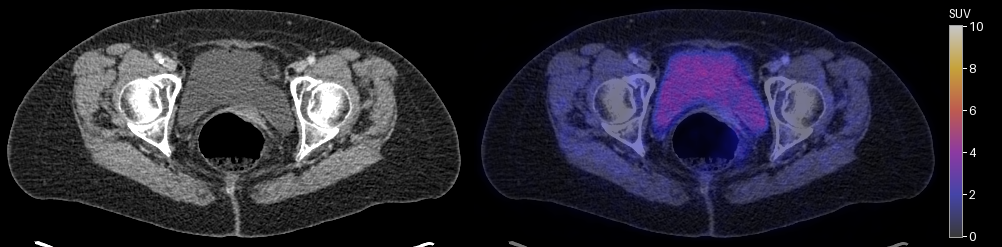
PET/CT with FDG, axial slice; CT on the left, PET fused with CT on the right.
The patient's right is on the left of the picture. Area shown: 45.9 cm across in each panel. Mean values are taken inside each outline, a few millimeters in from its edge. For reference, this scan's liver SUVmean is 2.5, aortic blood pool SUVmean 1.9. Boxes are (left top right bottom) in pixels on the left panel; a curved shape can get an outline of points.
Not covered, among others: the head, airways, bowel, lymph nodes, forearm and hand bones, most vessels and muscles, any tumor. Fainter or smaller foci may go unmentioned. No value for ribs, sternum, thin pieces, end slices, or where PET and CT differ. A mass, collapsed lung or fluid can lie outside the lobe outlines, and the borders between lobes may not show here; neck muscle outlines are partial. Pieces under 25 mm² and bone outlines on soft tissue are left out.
Pelvic level.
Urinary bladder, (182 49 286 110), peak SUV 4.2 in this picture. The left external iliac or femoral artery is at (307 56 315 64). Right external iliac or femoral artery at (154 52 162 62). Left external iliac or femoral vein: (294 60 307 71). Right external iliac or femoral vein: (162 57 176 70). Left gluteus maximus outline 370,140 376,140 379,145 378,158 372,164 289,198 269,202 256,198 256,188 260,183 298,173 337,152: SUVmean about 0.9. Right gluteus maximus, outline 91,137 132,146 148,159 192,177 207,189 209,198 202,204 180,201 157,192 138,179 105,167 88,150, SUVmean about 1.1. The left gluteus medius is at (356 85 390 141), SUVmean about 1.0. Right gluteus medius (73 76 107 135): SUVmean about 1.2. Left gluteus minimus: outline 364,77 367,80 369,104 363,115 348,130 348,125 356,115 362,98 364,91 362,80. The right gluteus minimus is at outline 105,83 110,104 124,123 124,128 117,127 108,118 100,104 100,94. Left iliopsoas (310 56 346 78): SUVmean about 0.9. Right iliopsoas (122 49 158 73): SUVmean about 1.1. The left hip bone around the acetabulum is at outline 305,76 315,80 313,87 316,88 312,95 307,92 304,105 309,103 312,115 319,122 336,126 338,131 297,161 302,144 302,125 290,83 296,77, SUVmean about 0.9. Right hip bone around the acetabulum (130 74 181 156): SUVmean about 1.1. Left femur, (307 82 350 127), SUVmean about 0.6. The right femur is at (120 78 162 123), SUVmean about 0.6.